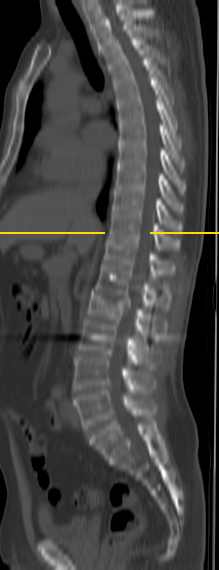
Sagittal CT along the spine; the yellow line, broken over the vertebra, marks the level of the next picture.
The line crosses the T11 vertebral body.
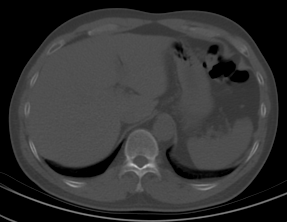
Axial CT, bone window.
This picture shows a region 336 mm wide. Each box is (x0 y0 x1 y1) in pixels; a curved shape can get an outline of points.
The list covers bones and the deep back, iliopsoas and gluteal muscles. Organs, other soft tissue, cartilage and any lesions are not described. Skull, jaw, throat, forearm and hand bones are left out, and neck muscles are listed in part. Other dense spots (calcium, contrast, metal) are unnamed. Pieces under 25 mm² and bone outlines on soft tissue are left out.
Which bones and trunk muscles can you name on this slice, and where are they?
Anatomy:
- T11 vertebra: (118 130 160 176)
- Left 7th rib: (242 50 247 55)
- Left 8th rib: (257 73 263 84)
- Left 9th rib: (261 103 265 116)
- Left 10th rib: (247 141 258 160)
- Left 11th rib: (191 184 216 189)
- Right 7th rib: (47 44 57 54)
- Right 8th rib: (30 73 37 85)
- Right 9th rib: (24 102 29 115)
- Right 10th rib: (29 141 38 159)
- Right 11th rib: (63 180 84 187)
- Left deep back muscles: (144 176 191 201)
- Right deep back muscles: (89 175 135 198)